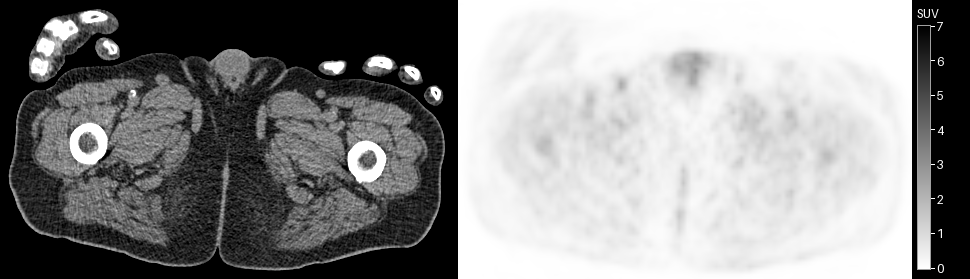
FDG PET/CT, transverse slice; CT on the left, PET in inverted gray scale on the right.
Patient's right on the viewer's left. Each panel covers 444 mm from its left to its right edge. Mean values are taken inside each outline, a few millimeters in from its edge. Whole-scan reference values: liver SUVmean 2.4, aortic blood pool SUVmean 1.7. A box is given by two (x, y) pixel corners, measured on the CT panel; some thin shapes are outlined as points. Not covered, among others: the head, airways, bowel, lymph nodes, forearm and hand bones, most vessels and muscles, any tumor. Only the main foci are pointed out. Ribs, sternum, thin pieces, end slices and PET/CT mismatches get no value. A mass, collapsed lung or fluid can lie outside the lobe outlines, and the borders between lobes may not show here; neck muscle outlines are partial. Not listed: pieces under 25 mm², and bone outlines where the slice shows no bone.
Level of the upper thighs, below the pelvic bones.
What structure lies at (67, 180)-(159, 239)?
Right gluteus maximus, SUVmean 0.6.
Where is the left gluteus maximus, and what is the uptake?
At (287, 193)-(376, 244); SUVmean 0.6.
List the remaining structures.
Right femur: (69, 123)-(107, 164); SUVmean 1.2
Left femur: (348, 140)-(385, 181); SUVmean 1.1